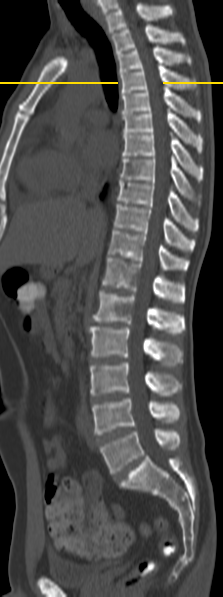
The yellow line on this side view shows where the following axial slice lies.
The line crosses the T4 vertebral body.
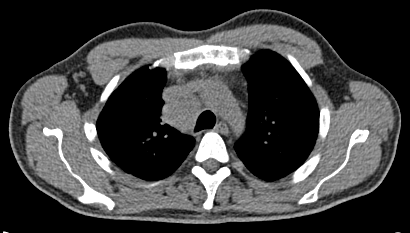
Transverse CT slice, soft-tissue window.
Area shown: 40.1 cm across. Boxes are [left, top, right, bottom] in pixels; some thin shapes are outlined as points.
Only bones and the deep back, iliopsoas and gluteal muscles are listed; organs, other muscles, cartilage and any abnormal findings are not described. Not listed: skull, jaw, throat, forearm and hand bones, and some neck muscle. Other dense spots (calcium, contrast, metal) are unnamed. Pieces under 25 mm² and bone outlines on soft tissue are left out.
[{"structure": "T4 vertebra", "location": "[196, 132, 227, 162] and outline 193,169 204,171 208,175 227,169 229,171 215,188 209,208 204,207 208,197 207,189 191,171"}, {"structure": "left 2nd rib", "location": "[290, 57, 311, 85]"}, {"structure": "left 3rd rib", "location": "[319, 109, 327, 137]"}, {"structure": "left 4th rib", "location": "[293, 157, 318, 182]"}, {"structure": "right 2nd rib", "location": "[101, 77, 117, 100]"}, {"structure": "right 3rd rib", "location": "[85, 125, 95, 140]"}, {"structure": "right 4th rib", "location": "[91, 149, 112, 173]"}, {"structure": "sternum", "location": "[173, 45, 238, 68]"}, {"structure": "left scapula", "location": "outline 356,130 366,130 366,138 351,146 345,164 320,184 315,200 300,202 322,179 344,162 350,138"}, {"structure": "right scapula", "location": "outline 45,128 61,131 61,151 71,171 91,188 111,199 112,208 100,202 83,202 79,199 83,186 62,160 57,138 45,134"}, {"structure": "left deep back muscles", "location": "[218, 180, 249, 205]"}, {"structure": "right deep back muscles", "location": "[168, 180, 204, 204]"}]